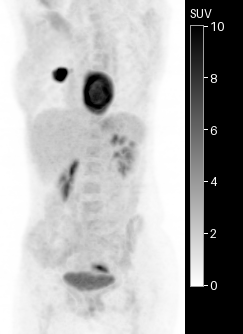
MIP of an FDG PET scan, left anterior oblique view, rotated 35°, from the shoulders to the upper thighs; darker means more uptake.
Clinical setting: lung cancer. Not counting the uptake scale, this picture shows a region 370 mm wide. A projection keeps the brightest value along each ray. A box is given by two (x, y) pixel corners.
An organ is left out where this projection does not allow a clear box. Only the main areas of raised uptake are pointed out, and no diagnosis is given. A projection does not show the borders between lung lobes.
Organs that stand out:
- Heart: (60, 63)-(112, 117); peak above SUV 10, the top of the scale
- Liver: (28, 107)-(128, 184); projected value about SUV 2.0
- Spleen: (110, 111)-(146, 153); projected value about SUV 2.1
- Left kidney: (101, 132)-(143, 181); peak SUV 6.7 in this picture
- Right kidney: (52, 157)-(81, 207); peak SUV 8.8 in this picture
- Urinary bladder: (61, 269)-(117, 297); peak SUV 6.2 in this picture
Focal uptake in the right lung field, in or next to the right middle lobe, at (51, 66)-(73, 83): peak above SUV 10, the top of the scale. A focus of increased uptake lies in the right arm or shoulder, at (39, 0)-(50, 7); peak SUV 3.5 in this picture. A focus of increased uptake lies at the level of the chest, 12 cm right of the midline, at (47, 12)-(70, 33); peak SUV 3.3 in this picture. A focus of increased uptake lies over the right deep back muscles, at (101, 53)-(109, 69); peak SUV 3.1 in this picture.
Further areas of uptake project over the abdomen or pelvis at (91, 263)-(109, 273); peak SUV 9.2 in this picture.